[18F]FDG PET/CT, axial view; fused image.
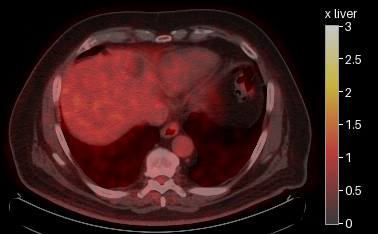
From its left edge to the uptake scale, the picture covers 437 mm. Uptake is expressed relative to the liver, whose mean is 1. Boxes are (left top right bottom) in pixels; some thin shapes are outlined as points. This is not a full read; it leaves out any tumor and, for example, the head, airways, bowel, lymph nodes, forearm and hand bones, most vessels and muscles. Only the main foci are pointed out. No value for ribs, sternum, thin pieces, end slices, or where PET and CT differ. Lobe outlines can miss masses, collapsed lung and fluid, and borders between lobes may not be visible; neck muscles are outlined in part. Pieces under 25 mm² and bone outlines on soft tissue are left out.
Level of the lung bases and upper abdomen.
[{"structure": "liver", "location": "(61 50 156 143)", "uptake": "here 0.9 times the whole liver's mean"}, {"structure": "lower lobe of the left lung", "location": "(185 111 264 185)", "uptake": "about 0.3 x liver"}, {"structure": "lower lobe of the right lung", "location": "(62 126 157 187)", "uptake": "about 0.5 x liver"}, {"structure": "middle lobe of the right lung", "location": "(80 47 99 55)"}, {"structure": "heart muscle", "location": "(188 81 207 107)"}, {"structure": "right ventricle", "location": "(159 49 216 95)", "uptake": "about 0.6 x liver"}, {"structure": "aorta", "location": "(172 135 192 157)", "uptake": "about 0.8 x liver"}, {"structure": "IVC", "location": "(143 103 167 125)", "uptake": "about 0.8 x liver"}, {"structure": "left paraspinal muscles", "location": "(166 192 199 206)", "uptake": "about 0.4 x liver"}, {"structure": "right paraspinal muscles", "location": "(126 192 159 206)", "uptake": "about 0.5 x liver"}, {"structure": "right scapula", "location": "(53 154 63 164)"}, {"structure": "sternum", "location": "(155 35 170 41)"}, {"structure": "vertebrae (parts of two levels)", "location": "(147 149 177 177) and (138 181 185 197) and (161 197 164 205)"}, {"structure": "right ribs", "location": "(78 39 91 52) and (53 77 60 102) and outline 56,126 60,129 69,151 69,157 71,160 61,145 56,132 and (87 183 126 197)"}, {"structure": "left ribs", "location": "(242 43 256 58) and (266 83 273 111) and outline 264,132 265,138 263,144 255,160 248,169 251,156 and (190 187 226 194)"}]